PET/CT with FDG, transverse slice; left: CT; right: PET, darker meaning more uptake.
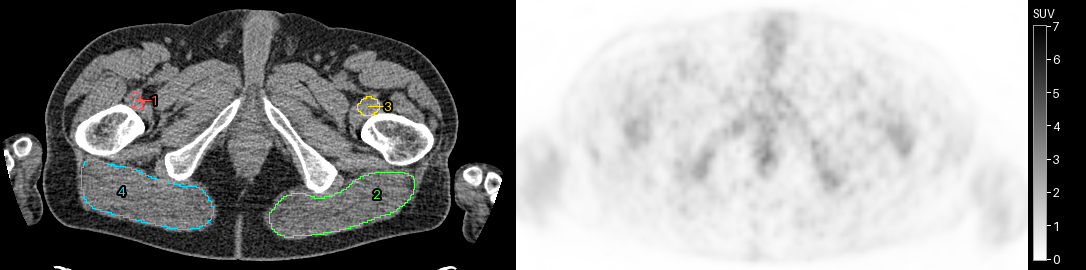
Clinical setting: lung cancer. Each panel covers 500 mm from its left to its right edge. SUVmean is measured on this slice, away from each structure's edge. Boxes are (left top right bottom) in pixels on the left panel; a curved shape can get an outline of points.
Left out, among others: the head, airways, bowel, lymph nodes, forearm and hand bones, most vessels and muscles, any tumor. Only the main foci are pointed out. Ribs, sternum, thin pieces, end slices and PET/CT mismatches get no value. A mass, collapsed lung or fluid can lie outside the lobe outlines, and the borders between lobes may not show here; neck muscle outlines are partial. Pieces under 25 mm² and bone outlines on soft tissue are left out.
Pelvic level.
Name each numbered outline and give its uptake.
1: right iliopsoas
2: left gluteus maximus, SUVmean 0.6
3: left iliopsoas, SUVmean 1.2
4: right gluteus maximus, SUVmean 0.6
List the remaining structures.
Left inferior pubic (ischiopubic) ramus and ischium: outline 264,96 287,118 300,140 334,167 336,175 327,189 314,192 306,185 300,159 266,114; SUVmean 1.6
Right inferior pubic (ischiopubic) ramus and ischium: outline 235,99 239,99 239,106 233,118 202,150 193,172 183,180 171,177 164,162 167,153 193,143; SUVmean 1.7
Left femur: (361 113 432 163); SUVmean 1.1
Right femur: (76 104 144 155); SUVmean 1.1